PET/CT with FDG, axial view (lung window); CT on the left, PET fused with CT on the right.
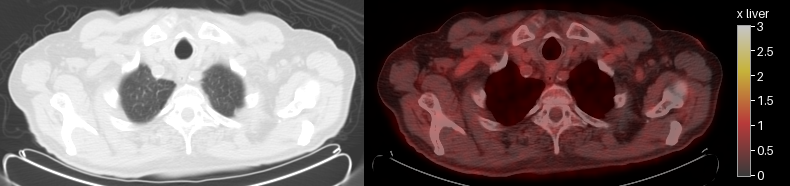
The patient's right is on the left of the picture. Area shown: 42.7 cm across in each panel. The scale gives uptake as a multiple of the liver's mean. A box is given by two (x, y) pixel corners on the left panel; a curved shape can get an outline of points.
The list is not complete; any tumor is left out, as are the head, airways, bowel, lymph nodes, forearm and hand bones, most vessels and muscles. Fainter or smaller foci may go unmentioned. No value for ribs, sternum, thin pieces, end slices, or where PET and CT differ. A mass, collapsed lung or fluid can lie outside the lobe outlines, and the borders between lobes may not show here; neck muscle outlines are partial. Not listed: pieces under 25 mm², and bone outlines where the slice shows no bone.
The slice passes through the thoracic inlet.
Anatomy and uptake:
Left upper lobe: (201, 64)-(244, 116); mean uptake 0.3 times the liver's
Right upper lobe: (118, 64)-(175, 123); mean uptake 0.3 times the liver's
Left thyroid lobe: (196, 45)-(204, 64)
Right thyroid lobe: (160, 44)-(171, 61)
Left deep back muscles: (193, 128)-(220, 149); mean uptake 0.4 times the liver's
Right deep back muscles: (152, 126)-(182, 150); mean uptake 0.4 times the liver's
Left clavicle: (199, 23)-(232, 44); mean uptake 0.5 times the liver's
Right clavicle: (139, 25)-(166, 45); mean uptake 0.6 times the liver's
Left humerus: (299, 80)-(320, 99)
Left scapula: (278, 89)-(315, 117) and (298, 121)-(315, 144); mean uptake 0.3 times the liver's
Right scapula: outline (60, 92) (69, 97) (76, 112) (95, 132) (81, 126) (75, 127) (70, 134) (75, 149) (73, 154) (66, 151) (62, 138) (63, 115) (51, 104) (52, 97); mean uptake 0.5 times the liver's
Vertebrae (parts of two levels): (172, 85)-(202, 103) and outline (177, 105) (197, 105) (217, 123) (217, 126) (203, 125) (192, 132) (189, 137) (189, 153) (186, 151) (184, 136) (164, 120); mean uptake 0.6 times the liver's
Right ribs: (122, 54)-(138, 72) and (102, 84)-(117, 107) and (159, 103)-(172, 115) and (112, 118)-(132, 130)
Left ribs: (231, 61)-(244, 76) and (245, 94)-(257, 107) and outline (204, 102) (220, 116) (234, 121) (239, 125) (228, 126) (220, 123) (205, 109) (203, 105)